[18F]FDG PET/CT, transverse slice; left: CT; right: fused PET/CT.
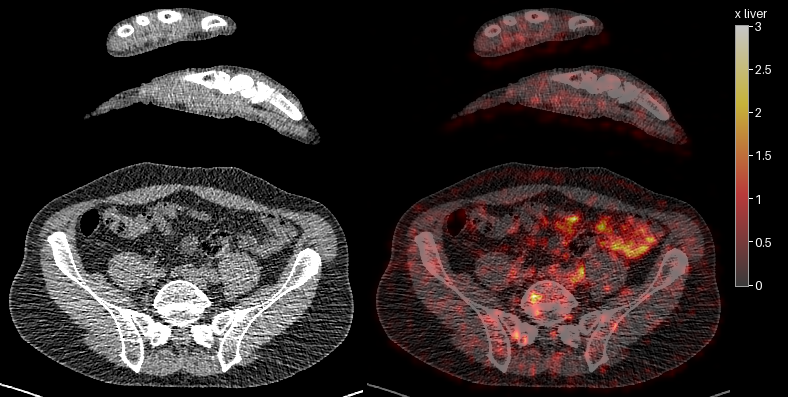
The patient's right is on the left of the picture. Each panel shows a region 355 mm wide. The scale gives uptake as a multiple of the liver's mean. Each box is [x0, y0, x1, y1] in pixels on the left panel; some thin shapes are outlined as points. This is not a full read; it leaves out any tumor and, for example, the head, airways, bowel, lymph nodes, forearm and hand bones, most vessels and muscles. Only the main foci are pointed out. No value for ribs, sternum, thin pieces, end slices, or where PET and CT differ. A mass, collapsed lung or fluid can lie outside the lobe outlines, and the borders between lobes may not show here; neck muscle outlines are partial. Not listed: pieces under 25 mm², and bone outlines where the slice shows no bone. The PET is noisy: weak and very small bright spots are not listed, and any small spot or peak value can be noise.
Pelvis.
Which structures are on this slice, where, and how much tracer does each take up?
| Structure | Location | Uptake |
|---|---|---|
| left iliac artery | [201, 267, 219, 283] | - |
| right iliac artery | [145, 259, 154, 273] | - |
| left iliac vein | [180, 265, 208, 287] | mean uptake 0.8 times the liver's |
| right iliac vein | [146, 271, 159, 284] | - |
| left deep back muscles | [186, 348, 216, 373] | mean uptake 0.2 times the liver's |
| right deep back muscles | [146, 345, 177, 373] | mean uptake 0.3 times the liver's |
| right gluteus maximus | [81, 334, 117, 361] | mean uptake 0.3 times the liver's |
| left gluteus medius | outline 309,279 316,281 316,290 301,317 270,343 249,352 245,339 258,319 | mean uptake 0.1 times the liver's |
| right gluteus medius | outline 44,267 59,271 110,319 119,338 116,346 104,343 96,333 58,306 44,286 | mean uptake 0.2 times the liver's |
| left psoas | [218, 253, 257, 295] | mean uptake 0.3 times the liver's |
| left iliacus | outline 292,254 294,258 290,273 279,289 247,306 238,304 241,299 273,282 | mean uptake 0.3 times the liver's |
| right iliopsoas | [75, 253, 144, 304] | mean uptake 0.2 times the liver's |
| left ilium | outline 305,248 311,248 319,256 316,273 254,318 239,342 240,360 223,372 218,348 234,320 235,310 254,307 273,296 288,280 297,254 | mean uptake 0.3 times the liver's |
| right ilium | outline 55,231 65,233 74,264 88,286 111,304 130,310 131,321 144,347 144,358 137,372 121,358 120,334 111,313 55,263 54,251 48,241 | mean uptake 0.5 times the liver's |
| sacrum | [131, 311, 170, 344] and [192, 310, 233, 343] and [165, 318, 197, 326] | mean uptake 0.3 times the liver's |
| vertebra | [154, 281, 210, 313] | mean uptake 0.9 times the liver's |